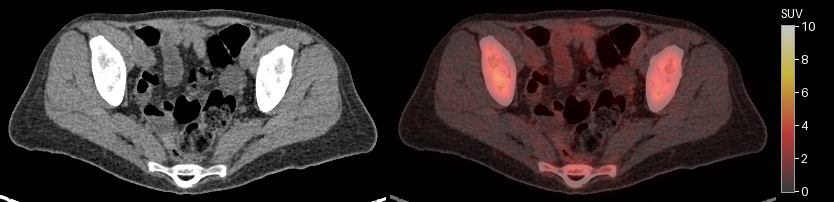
FDG PET/CT, axial slice; CT on the left, PET fused with CT on the right.
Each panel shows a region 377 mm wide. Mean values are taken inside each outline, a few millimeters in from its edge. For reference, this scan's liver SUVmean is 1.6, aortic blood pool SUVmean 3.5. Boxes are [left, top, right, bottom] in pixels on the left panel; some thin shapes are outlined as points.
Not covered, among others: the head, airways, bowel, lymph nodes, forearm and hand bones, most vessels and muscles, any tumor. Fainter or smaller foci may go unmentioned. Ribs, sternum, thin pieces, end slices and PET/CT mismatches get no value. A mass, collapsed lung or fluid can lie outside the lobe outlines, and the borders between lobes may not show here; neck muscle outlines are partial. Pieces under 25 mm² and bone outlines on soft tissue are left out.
The slice passes through the pelvis.
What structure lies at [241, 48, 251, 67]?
Left iliac vein.
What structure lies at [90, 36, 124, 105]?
Right hip bone, SUVmean 3.5.
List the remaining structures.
Left hip bone: [256, 45, 292, 110]; SUVmean 3.2
Right gluteus medius: [47, 42, 84, 108] and [93, 111, 109, 122]; SUVmean 0.7
Right iliac artery: [133, 37, 140, 47]
Right gluteus maximus: outline 48,100 111,129 140,154 146,168 136,167 104,145 59,125 48,115; SUVmean 0.6
Right iliopsoas: [88, 23, 134, 64]; SUVmean 0.8
Left gluteus medius: [273, 49, 337, 125]; SUVmean 0.7
Left gluteus minimus: [282, 49, 311, 105]; SUVmean 0.7
Sacrum: [149, 162, 224, 187]; SUVmean 2.3
Right gluteus minimus: [72, 37, 100, 99]; SUVmean 0.6
Left iliopsoas: outline 282,29 294,29 301,38 294,44 279,44 265,51 258,57 255,67 250,68 247,60 255,43; SUVmean 0.8
Left gluteus maximus: outline 335,111 334,121 318,135 281,145 246,164 238,164 242,154 267,132; SUVmean 0.6
Left iliac artery: [247, 42, 252, 47]
Right iliac vein: [135, 48, 143, 65]